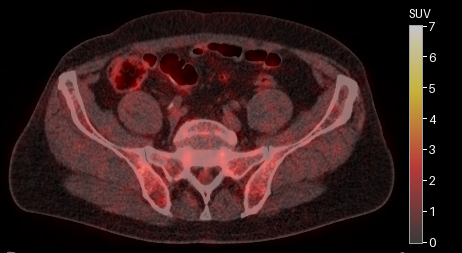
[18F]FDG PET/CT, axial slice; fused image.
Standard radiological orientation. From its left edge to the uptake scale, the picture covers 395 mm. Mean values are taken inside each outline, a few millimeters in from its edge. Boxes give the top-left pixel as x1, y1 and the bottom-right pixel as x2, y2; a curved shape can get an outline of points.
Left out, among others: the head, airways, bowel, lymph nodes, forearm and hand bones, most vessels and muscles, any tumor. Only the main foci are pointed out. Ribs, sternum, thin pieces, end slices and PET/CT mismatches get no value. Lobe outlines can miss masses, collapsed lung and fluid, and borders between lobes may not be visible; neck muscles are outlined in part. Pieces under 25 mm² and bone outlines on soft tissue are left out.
Pelvis.
Left iliac artery: x1=231 y1=101 x2=241 y2=109. The right iliac artery is at x1=168 y1=96 x2=182 y2=111. The left iliac vein is at x1=223 y1=113 x2=241 y2=129. The right iliac vein is at x1=168 y1=110 x2=181 y2=124. The left deep back muscles are at x1=212 y1=186 x2=239 y2=218, SUVmean about 0.7. Right deep back muscles, x1=174 y1=190 x2=199 y2=218, SUVmean about 0.7. Left gluteus maximus, x1=269 y1=182 x2=322 y2=209, SUVmean about 0.6. Right gluteus maximus x1=61 y1=175 x2=150 y2=218: SUVmean about 0.6. Left gluteus medius, x1=277 y1=112 x2=359 y2=183, SUVmean about 0.8. Right gluteus medius, x1=45 y1=115 x2=136 y2=186, SUVmean about 0.8. Right gluteus minimus: x1=60 y1=98 x2=68 y2=114. Left psoas x1=246 y1=90 x2=290 y2=131: SUVmean about 0.8. Left iliacus outline 328,89 331,89 330,104 313,128 281,143 269,140 269,136 290,127 320,93: SUVmean about 0.8. Right iliopsoas x1=81 y1=90 x2=161 y2=144: SUVmean about 0.8. Left ilium, outline 339,73 356,82 350,117 286,154 271,176 270,192 261,208 242,217 246,184 265,161 269,147 293,144 322,120 331,104, SUVmean about 1.4. The right ilium is at outline 69,70 74,70 77,91 94,128 117,145 129,149 144,147 145,161 167,187 170,214 157,211 149,203 137,175 124,157 89,137 75,124 65,95 58,88 61,73, SUVmean about 1.7. The sacrum is at x1=145 y1=144 x2=267 y2=203, SUVmean about 1.6. The vertebra is at x1=175 y1=119 x2=236 y2=141, SUVmean about 1.4.